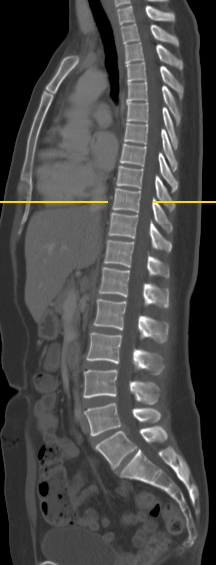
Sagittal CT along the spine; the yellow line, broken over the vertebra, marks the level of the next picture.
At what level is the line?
The line runs through the body of T10.
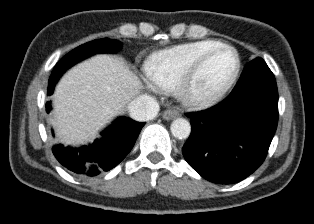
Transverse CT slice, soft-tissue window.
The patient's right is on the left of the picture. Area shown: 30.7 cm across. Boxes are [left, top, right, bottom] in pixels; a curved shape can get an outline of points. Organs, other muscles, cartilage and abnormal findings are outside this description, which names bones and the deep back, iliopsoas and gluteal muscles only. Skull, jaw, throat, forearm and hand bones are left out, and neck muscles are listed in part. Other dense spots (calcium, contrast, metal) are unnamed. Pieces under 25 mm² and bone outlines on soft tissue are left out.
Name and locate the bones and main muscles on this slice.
Anatomy:
Part of T9: [152, 171, 157, 184]
T10 vertebra: [126, 125, 182, 175]
Left 6th rib: [264, 55, 277, 75]
Left 7th rib: [278, 98, 283, 114]
Left 8th rib: [269, 138, 277, 157]
Left 9th rib: [221, 178, 251, 191]
Left 10th rib: [179, 160, 200, 179]
Right 6th rib: [46, 51, 58, 70]
Right 7th rib: [38, 91, 43, 107]
Right 8th rib: [39, 125, 45, 141]
Right 9th rib: [58, 168, 78, 183]
Right 10th rib: [106, 165, 120, 178]
Sternum: [156, 35, 165, 38]
Left deep back muscles: [158, 173, 205, 197]
Right deep back muscles: [106, 170, 149, 194]